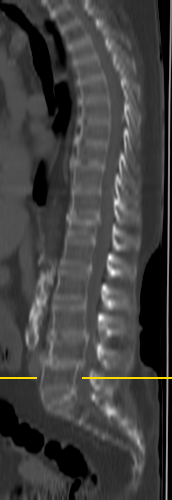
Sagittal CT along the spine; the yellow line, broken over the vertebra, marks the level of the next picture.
The slice is at L5.
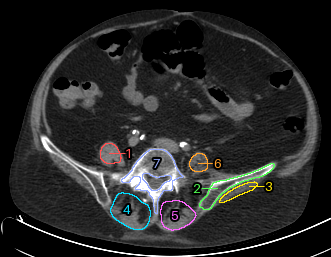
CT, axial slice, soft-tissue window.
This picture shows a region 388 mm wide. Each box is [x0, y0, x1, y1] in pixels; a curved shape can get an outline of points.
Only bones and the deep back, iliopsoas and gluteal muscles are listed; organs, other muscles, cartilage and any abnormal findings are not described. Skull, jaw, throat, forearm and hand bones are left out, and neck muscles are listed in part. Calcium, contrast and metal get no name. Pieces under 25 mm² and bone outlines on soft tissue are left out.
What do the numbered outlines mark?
1: right psoas
2: left ilium
3: left gluteus medius
4: right deep back muscles
5: left deep back muscles
6: left psoas
7: L5 vertebra
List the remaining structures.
Right ilium: outline 42,136 77,164 102,173 109,202 99,203 89,181 69,163 47,150 42,143
Sacrum: [111, 174, 118, 178]
Right gluteus medius: outline 51,155 83,176 92,190 91,193 53,165 49,159